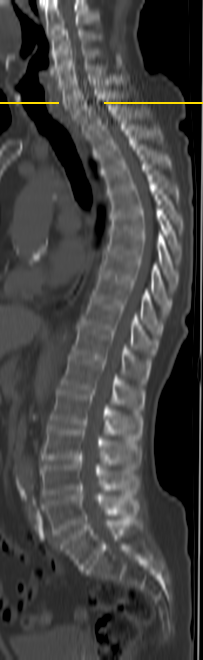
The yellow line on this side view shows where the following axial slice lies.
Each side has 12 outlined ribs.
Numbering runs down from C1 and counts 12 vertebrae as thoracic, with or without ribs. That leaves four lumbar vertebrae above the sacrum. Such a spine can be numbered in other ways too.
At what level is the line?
The line crosses the C7 vertebral body.
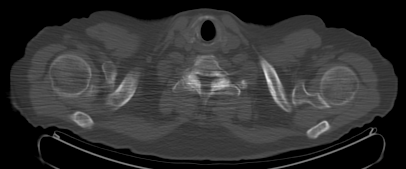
Axial CT, bone window.
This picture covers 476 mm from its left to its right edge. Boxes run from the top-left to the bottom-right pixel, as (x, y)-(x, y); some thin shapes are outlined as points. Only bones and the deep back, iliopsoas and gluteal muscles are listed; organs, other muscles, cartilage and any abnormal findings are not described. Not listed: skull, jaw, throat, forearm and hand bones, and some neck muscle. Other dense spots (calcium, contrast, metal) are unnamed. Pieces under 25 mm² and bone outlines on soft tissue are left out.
Part of C6: (199, 55)-(213, 58). C7: outline (198, 58) (213, 59) (217, 62) (217, 64) (223, 71) (227, 73) (236, 72) (225, 76) (209, 76) (197, 73) (195, 76) (199, 82) (200, 90) (203, 93) (207, 93) (210, 91) (212, 83) (214, 87) (218, 88) (214, 91) (214, 93) (210, 94) (206, 98) (205, 103) (203, 100) (206, 97) (198, 93) (193, 86) (196, 85) (198, 81) (195, 79) (191, 83) (184, 79) (180, 73) (185, 69) (191, 68). Part of T1 at (213, 79)-(240, 95) and (173, 79)-(197, 91). The left rib 1 is at (239, 81)-(245, 86). Left clavicle at outline (262, 61) (273, 68) (293, 107) (289, 111) (275, 101). The right clavicle is at (106, 75)-(135, 108). Left humerus at (319, 66)-(356, 106). Right humerus: (50, 54)-(91, 98). The left scapula is at (291, 84)-(329, 108) and (307, 120)-(330, 137). Right scapula at (70, 111)-(92, 127) and (104, 67)-(114, 83) and (82, 84)-(97, 96). Left paraspinal muscles: (210, 96)-(234, 122). The right paraspinal muscles are at (174, 91)-(196, 117).